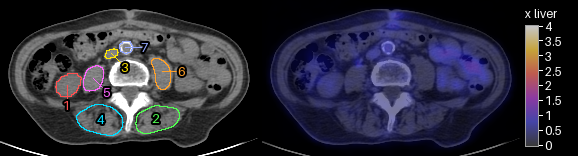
PET/CT with FDG, axial view; left: CT; right: fused PET/CT.
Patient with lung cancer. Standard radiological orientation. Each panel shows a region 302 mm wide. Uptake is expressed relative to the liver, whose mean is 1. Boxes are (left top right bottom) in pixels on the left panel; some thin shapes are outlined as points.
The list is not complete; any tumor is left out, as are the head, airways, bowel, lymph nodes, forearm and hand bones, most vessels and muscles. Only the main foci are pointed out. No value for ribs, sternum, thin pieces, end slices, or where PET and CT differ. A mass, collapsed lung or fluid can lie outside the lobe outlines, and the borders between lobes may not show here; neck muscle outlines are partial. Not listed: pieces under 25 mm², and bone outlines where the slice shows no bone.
The slice passes through the abdomen.
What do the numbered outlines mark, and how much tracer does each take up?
1: right kidney
2: left deep back muscles, mean uptake 0.3 times the liver's
3: inferior vena cava
4: right deep back muscles, mean uptake 0.3 times the liver's
5: right psoas, mean uptake 0.3 times the liver's
6: left psoas, mean uptake 0.3 times the liver's
7: aorta
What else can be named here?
Vertebrae (parts of two levels): (109 60 148 85) and (140 93 151 103) and (109 94 118 102) and outline 118,96 125,100 129,108 138,97 141,97 147,104 132,115 127,131 127,114 115,103; mean uptake 0.4 times the liver's